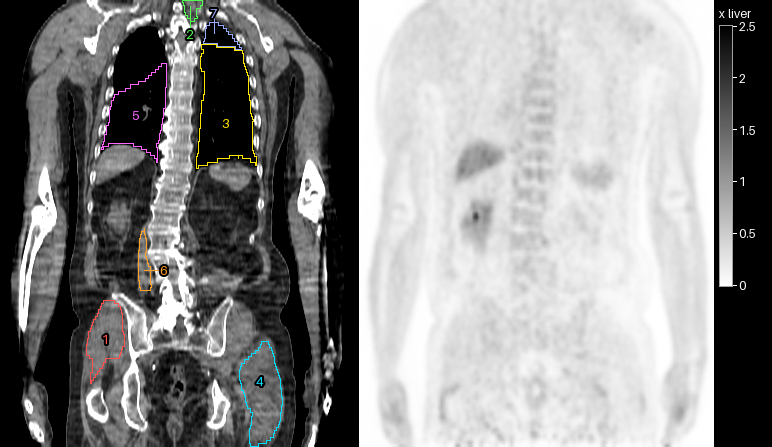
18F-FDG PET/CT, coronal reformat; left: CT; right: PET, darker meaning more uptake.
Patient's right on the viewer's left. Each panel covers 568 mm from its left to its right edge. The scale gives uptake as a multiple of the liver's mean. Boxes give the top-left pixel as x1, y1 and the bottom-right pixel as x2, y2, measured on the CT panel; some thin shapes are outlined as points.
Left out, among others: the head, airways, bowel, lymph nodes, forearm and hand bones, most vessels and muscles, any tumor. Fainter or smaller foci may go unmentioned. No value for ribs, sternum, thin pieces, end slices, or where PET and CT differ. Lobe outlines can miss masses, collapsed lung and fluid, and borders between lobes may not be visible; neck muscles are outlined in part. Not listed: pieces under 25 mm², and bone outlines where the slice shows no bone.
The plane lies in the back part of the trunk.
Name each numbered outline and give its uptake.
1: right gluteus medius, mean uptake 0.3 times the liver's
2: left deep back muscles, mean uptake 0.3 times the liver's
3: left lower lobe, mean uptake 0.3 times the liver's
4: left gluteus maximus, mean uptake 0.2 times the liver's
5: right lower lobe, mean uptake 0.3 times the liver's
6: right psoas, mean uptake 0.2 times the liver's
7: left upper lobe, mean uptake 0.3 times the liver's
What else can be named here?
Right kidney: x1=104 y1=203 x2=129 y2=233
Liver: x1=97 y1=144 x2=144 y2=183; mean uptake on this slice 1.0 times the whole liver's mean
Right upper lobe: x1=113 y1=28 x2=165 y2=93; mean uptake 0.3 times the liver's
Spleen: x1=209 y1=163 x2=251 y2=190; mean uptake 0.6 times the liver's
Right deep back muscles: x1=151 y1=0 x2=171 y2=21; mean uptake 0.3 times the liver's
Right gluteus maximus: x1=84 y1=356 x2=91 y2=374
Left gluteus medius: x1=228 y1=303 x2=255 y2=358; mean uptake 0.2 times the liver's
Left ilium: x1=207 y1=297 x2=233 y2=355; mean uptake 0.4 times the liver's
Left ischium: x1=207 y1=381 x2=229 y2=430; mean uptake 0.2 times the liver's
Right ilium and ischium: x1=112 y1=294 x2=150 y2=430; mean uptake 0.3 times the liver's
Sacrum: x1=148 y1=316 x2=209 y2=352; mean uptake 0.4 times the liver's
Right femur: x1=86 y1=388 x2=108 y2=424; mean uptake 0.2 times the liver's
Left humerus: x1=298 y1=159 x2=324 y2=212; mean uptake 0.2 times the liver's
Right humerus: x1=38 y1=166 x2=55 y2=224; mean uptake 0.1 times the liver's
Left scapula: outline 230,0 250,0 250,15 255,19 262,37 269,38 272,41 272,49 269,49 268,52 267,49 264,49 257,25 246,15 243,15 242,12 236,12 233,5 228,5; mean uptake 0.3 times the liver's
Right scapula: outline 88,0 96,0 103,9 135,9 136,6 135,12 119,12 118,15 111,15 104,22 98,34 95,52 86,49 85,38 94,37 101,19 95,9 90,8; mean uptake 0.3 times the liver's
Vertebrae (parts of 17 levels): x1=173 y1=3 x2=181 y2=12 and x1=153 y1=13 x2=160 y2=21 and x1=170 y1=16 x2=187 y2=27 and x1=183 y1=25 x2=196 y2=33 and x1=166 y1=28 x2=177 y2=37 and x1=173 y1=44 x2=195 y2=58 and x1=171 y1=59 x2=193 y2=77 and x1=169 y1=75 x2=192 y2=93 and x1=168 y1=94 x2=191 y2=108 and x1=166 y1=109 x2=191 y2=124 and x1=164 y1=125 x2=190 y2=146 and x1=163 y1=147 x2=191 y2=165 and x1=160 y1=166 x2=190 y2=187 and x1=154 y1=184 x2=186 y2=208 and x1=149 y1=206 x2=181 y2=230 and x1=149 y1=231 x2=179 y2=252 and x1=174 y1=253 x2=191 y2=268 and x1=152 y1=256 x2=168 y2=280 and x1=179 y1=272 x2=194 y2=305 and x1=159 y1=278 x2=174 y2=305 and x1=201 y1=278 x2=206 y2=283 and x1=161 y1=294 x2=192 y2=318 and x1=191 y1=294 x2=196 y2=305; mean uptake 0.6 times the liver's
Right ribs: x1=127 y1=16 x2=150 y2=30 and x1=158 y1=28 x2=163 y2=37 and x1=166 y1=44 x2=171 y2=49 and x1=113 y1=47 x2=117 y2=55 and x1=169 y1=56 x2=172 y2=65 and x1=108 y1=66 x2=112 y2=77 and x1=106 y1=88 x2=112 y2=99 and x1=102 y1=106 x2=108 y2=118 and x1=98 y1=125 x2=104 y2=137 and x1=95 y1=144 x2=99 y2=158 and x1=90 y1=172 x2=94 y2=183 and x1=87 y1=200 x2=91 y2=212 and x1=92 y1=234 x2=96 y2=240
Left ribs: x1=208 y1=9 x2=226 y2=18 and x1=199 y1=22 x2=204 y2=27 and x1=236 y1=34 x2=245 y2=43 and x1=194 y1=41 x2=199 y2=49 and x1=246 y1=56 x2=252 y2=65 and x1=250 y1=78 x2=255 y2=87 and x1=251 y1=97 x2=257 y2=108 and x1=254 y1=116 x2=260 y2=127 and x1=254 y1=134 x2=258 y2=149 and x1=257 y1=166 x2=262 y2=177 and x1=258 y1=200 x2=262 y2=208 and x1=250 y1=234 x2=253 y2=243